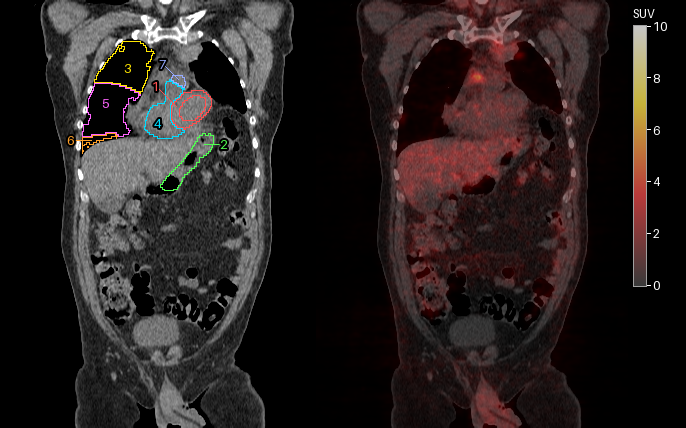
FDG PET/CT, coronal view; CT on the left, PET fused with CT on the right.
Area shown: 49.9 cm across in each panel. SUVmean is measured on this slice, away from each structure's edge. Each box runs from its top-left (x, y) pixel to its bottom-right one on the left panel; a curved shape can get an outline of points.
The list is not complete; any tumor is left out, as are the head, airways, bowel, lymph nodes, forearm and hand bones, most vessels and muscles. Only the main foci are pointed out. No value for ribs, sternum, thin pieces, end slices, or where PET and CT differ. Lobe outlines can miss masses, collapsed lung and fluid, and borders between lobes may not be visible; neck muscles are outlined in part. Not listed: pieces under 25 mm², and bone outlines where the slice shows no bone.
The plane lies in the front part of the trunk.
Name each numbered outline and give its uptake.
1: heart muscle, mean SUV 1.0
2: stomach with its contents, mean SUV 1.2
3: upper lobe of the right lung, mean SUV 0.4
4: right ventricle, mean SUV 1.2
5: middle lobe of the right lung, mean SUV 0.4
6: lower lobe of the right lung
7: pulmonary artery, mean SUV 1.3
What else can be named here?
Gallbladder: (97, 195) to (125, 213); mean SUV 0.7
Liver: (82, 137) to (196, 205); mean SUV 1.8
Upper lobe of the left lung: (191, 43) to (245, 112); mean SUV 0.4
Right atrium: (127, 92) to (147, 127); mean SUV 1.2
Left ventricle: (180, 96) to (204, 119); mean SUV 1.3
Left clavicle: (180, 11) to (203, 33); mean SUV 1.0
Right clavicle: (141, 15) to (154, 31); mean SUV 0.8
Sternum: (147, 26) to (186, 42)
Right ribs: (132, 30) to (138, 38) and (115, 39) to (121, 46) and (99, 62) to (103, 68) and (88, 86) to (92, 93) and (83, 107) to (86, 114) and (77, 122) to (81, 129) and (77, 141) to (79, 149) and (77, 171) to (81, 179) and (80, 191) to (85, 198)
Left ribs: (197, 32) to (201, 37) and (212, 39) to (217, 46) and (228, 58) to (232, 63) and (240, 81) to (243, 87) and (246, 99) to (249, 108) and (250, 116) to (254, 125) and (252, 139) to (256, 147) and (255, 169) to (258, 175) and (247, 190) to (255, 202)
There is a focus of increased uptake in the chest, near the midline, next to the right ventricle (SUV up to 5.1 here), at (155, 73) to (167, 82). A focus of increased uptake lies in the chest, left of the midline, next to the sternum, at (177, 41) to (187, 53); SUV up to 3.3 here.